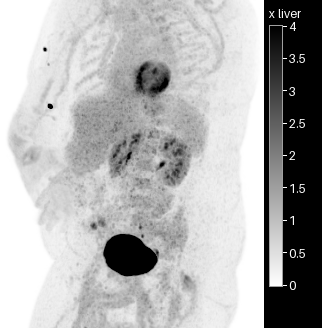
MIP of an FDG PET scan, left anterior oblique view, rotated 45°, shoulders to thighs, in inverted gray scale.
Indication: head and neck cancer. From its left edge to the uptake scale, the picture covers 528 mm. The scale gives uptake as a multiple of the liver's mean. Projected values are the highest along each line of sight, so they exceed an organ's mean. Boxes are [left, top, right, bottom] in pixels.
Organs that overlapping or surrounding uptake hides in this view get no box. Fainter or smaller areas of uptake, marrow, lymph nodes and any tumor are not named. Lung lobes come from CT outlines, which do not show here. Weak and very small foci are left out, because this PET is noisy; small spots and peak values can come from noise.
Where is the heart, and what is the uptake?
At [100, 58, 170, 104]; peak above the display maximum of 4 x liver.
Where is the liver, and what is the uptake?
At [62, 96, 148, 182]; around 1.5 on the scale as projected.
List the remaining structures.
Right kidney: [106, 129, 148, 180]; peak above the display maximum of 4 x liver
Left kidney: [153, 131, 192, 187]; peak above the display maximum of 4 x liver
Spleen: [159, 99, 205, 160]; around 1.2 on the scale as projected
Bladder: [101, 239, 159, 276]; peak above the display maximum of 4 x liver
Further areas of uptake project over the abdomen or pelvis at [104, 233, 142, 249] and [89, 222, 97, 230]; highest among them: peak above the display maximum of 4 x liver.